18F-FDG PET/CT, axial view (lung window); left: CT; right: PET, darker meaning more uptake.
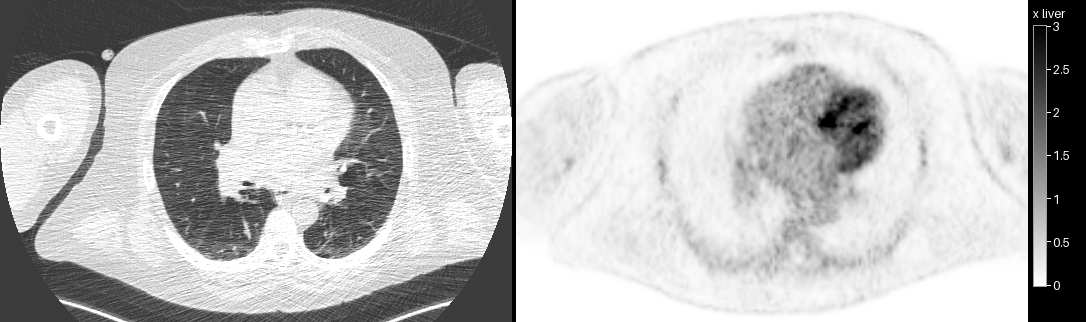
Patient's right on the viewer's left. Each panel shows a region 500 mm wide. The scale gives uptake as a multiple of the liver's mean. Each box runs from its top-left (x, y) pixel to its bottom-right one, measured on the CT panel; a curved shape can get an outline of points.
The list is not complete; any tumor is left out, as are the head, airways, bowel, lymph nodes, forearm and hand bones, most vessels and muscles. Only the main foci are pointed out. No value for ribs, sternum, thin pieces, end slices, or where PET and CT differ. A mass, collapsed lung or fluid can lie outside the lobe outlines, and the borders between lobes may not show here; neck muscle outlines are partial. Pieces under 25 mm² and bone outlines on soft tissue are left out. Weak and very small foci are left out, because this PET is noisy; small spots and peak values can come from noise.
Chest.
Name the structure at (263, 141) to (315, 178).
Left atrium, about 1.0 x liver.
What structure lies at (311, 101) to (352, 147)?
Heart muscle, about 2.0 x liver.
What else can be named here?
Left ribs: (366, 62) to (390, 90) and (403, 139) to (412, 173) and outline (392, 224) (385, 239) (371, 255) (346, 267) (322, 268) (312, 264) (296, 249) (300, 238) (303, 246) (317, 257) (348, 258) (364, 250)
Lower lobe of the right lung: (193, 187) to (275, 260); about 0.3 x liver
Aorta: (247, 101) to (278, 131) and (290, 200) to (315, 225); about 0.9 x liver
Vertebrae (parts of two levels): (249, 212) to (297, 269) and (274, 262) to (287, 271)
Middle lobe of the right lung: (210, 100) to (231, 157)
Upper lobe of the right lung: (153, 60) to (266, 248); about 0.2 x liver
Right ventricle: (257, 68) to (330, 115); about 1.2 x liver
Lower lobe of the left lung: (302, 189) to (390, 259); about 0.3 x liver
Pulmonary artery: (226, 167) to (250, 183)
Left paraspinal muscles: (286, 264) to (322, 283); about 0.5 x liver
Right ribs: (151, 73) to (179, 111) and (143, 158) to (153, 187) and outline (166, 228) (195, 255) (209, 261) (224, 263) (243, 258) (263, 238) (266, 245) (255, 260) (240, 270) (203, 269) (185, 258) (171, 241)
Right atrium: (231, 82) to (256, 129); about 0.8 x liver
Left humerus: (490, 116) to (511, 144); about 0.2 x liver
Upper lobe of the left lung: (293, 49) to (400, 203); about 0.5 x liver
Right paraspinal muscles: (237, 264) to (276, 284); about 0.4 x liver
Sternum: (257, 38) to (288, 54)
Right humerus: (37, 113) to (61, 141); about 0.3 x liver